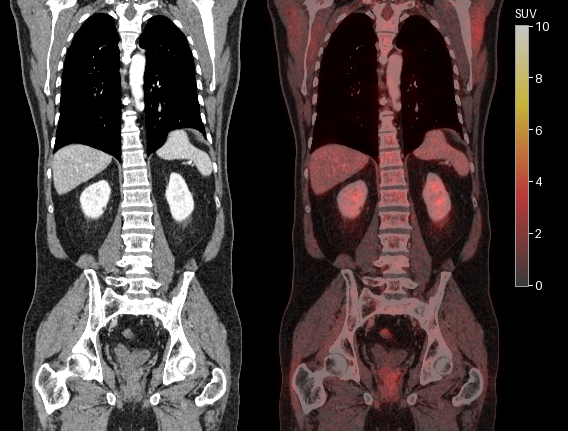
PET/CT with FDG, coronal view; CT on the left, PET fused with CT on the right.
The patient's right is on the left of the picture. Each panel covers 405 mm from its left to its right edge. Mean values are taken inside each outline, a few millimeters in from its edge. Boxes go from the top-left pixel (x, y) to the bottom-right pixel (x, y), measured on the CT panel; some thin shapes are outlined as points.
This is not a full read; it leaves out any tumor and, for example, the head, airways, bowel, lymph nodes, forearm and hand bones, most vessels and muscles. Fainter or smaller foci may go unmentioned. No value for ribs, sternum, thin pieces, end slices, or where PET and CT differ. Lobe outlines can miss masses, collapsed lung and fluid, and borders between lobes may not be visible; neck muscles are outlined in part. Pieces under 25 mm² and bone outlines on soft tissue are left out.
The plane lies in the back part of the trunk.
Structures:
- Left kidney: (166, 172) to (193, 220); SUVmean 2.4
- Right kidney: (79, 180) to (109, 217); SUVmean 2.2
- Liver: (52, 144) to (110, 194); SUVmean 1.8
- Left lower lobe: (143, 64) to (204, 154); SUVmean 0.4
- Right lower lobe: (53, 63) to (120, 159); SUVmean 0.4
- Left upper lobe: (140, 16) to (193, 73); SUVmean 0.3
- Right upper lobe: (62, 13) to (118, 88); SUVmean 0.3
- Spleen: (156, 130) to (212, 175); SUVmean 1.8
- Aorta: (129, 54) to (144, 109); SUVmean 1.6
- Left gluteus maximus: (221, 337) to (226, 357) and (207, 416) to (212, 426)
- Right gluteus maximus: (38, 340) to (41, 349)
- Left gluteus medius: (185, 279) to (225, 366); SUVmean 0.9
- Right gluteus medius: (39, 273) to (87, 364); SUVmean 0.8
- Left gluteus minimus: outline (185, 326) (197, 341) (206, 357) (207, 362) (205, 364) (199, 361) (185, 332); SUVmean 1.1
- Right gluteus minimus: outline (83, 316) (85, 324) (78, 340) (61, 360) (53, 361) (71, 339) (77, 323)
- Left psoas: (152, 209) to (172, 277); SUVmean 0.9
- Left iliacus: (172, 285) to (178, 293)
- Right psoas: (100, 211) to (120, 262); SUVmean 0.8
- Left ilium and acetabulum: (163, 271) to (193, 384); SUVmean 0.9
- Left inferior pubic (ischiopubic) ramus and ischium: (150, 393) to (159, 404)
- Right ilium and acetabulum: (73, 269) to (102, 381); SUVmean 1.0
- Right inferior pubic (ischiopubic) ramus: (107, 393) to (114, 404)
- Sacrum: (101, 288) to (169, 323); SUVmean 1.1
- Left femur: (195, 368) to (225, 406) and (178, 357) to (195, 375); SUVmean 0.4
- Right femur: (35, 353) to (89, 413); SUVmean 0.5
- Left scapula: outline (191, 0) (212, 0) (213, 2) (211, 20) (214, 49) (214, 88) (212, 90) (210, 90) (213, 74) (212, 60) (204, 34) (201, 14); SUVmean 0.9
- Right scapula: outline (48, 0) (75, 0) (75, 2) (73, 5) (61, 9) (54, 22) (53, 37) (48, 53) (48, 93) (46, 93) (44, 90) (47, 75) (46, 58) (52, 28) (52, 16) (47, 3); SUVmean 1.0
- Vertebrae (parts of 15 levels): (105, 0) to (112, 3) and (134, 1) to (156, 11) and (116, 3) to (127, 10) and (116, 11) to (142, 32) and (119, 33) to (137, 45) and (123, 46) to (133, 58) and (123, 59) to (129, 62) and (123, 100) to (128, 103) and (123, 109) to (134, 113) and (121, 116) to (137, 130) and (121, 132) to (141, 148) and (123, 150) to (144, 165) and (123, 168) to (148, 185) and (121, 189) to (151, 206) and (121, 211) to (153, 227) and (121, 233) to (151, 250) and (116, 256) to (151, 272) and (105, 276) to (159, 292); SUVmean 1.8
- Right ribs: (110, 10) to (116, 17) and (79, 14) to (88, 21) and (67, 33) to (72, 40) and (62, 48) to (65, 54) and (58, 61) to (61, 70) and (56, 76) to (59, 86) and (56, 93) to (59, 103) and (55, 112) to (59, 123) and (51, 136) to (54, 147) and (48, 168) to (49, 177) and (48, 205) to (52, 212)
- Left ribs: (143, 13) to (150, 20) and (173, 20) to (181, 27) and (187, 36) to (192, 43) and (192, 49) to (197, 58) and (197, 65) to (200, 73) and (197, 80) to (200, 88) and (198, 95) to (202, 105) and (201, 113) to (204, 122) and (207, 134) to (211, 142) and (213, 162) to (215, 170) and (215, 196) to (219, 205)
A focus of increased uptake lies at the level of the chest, 14 cm left of the midline, at (216, 24) to (223, 39); peak SUV 3.2 in this picture.